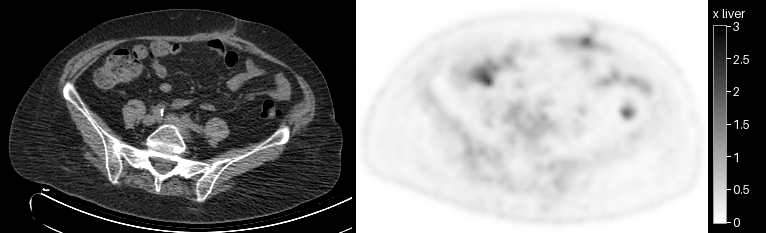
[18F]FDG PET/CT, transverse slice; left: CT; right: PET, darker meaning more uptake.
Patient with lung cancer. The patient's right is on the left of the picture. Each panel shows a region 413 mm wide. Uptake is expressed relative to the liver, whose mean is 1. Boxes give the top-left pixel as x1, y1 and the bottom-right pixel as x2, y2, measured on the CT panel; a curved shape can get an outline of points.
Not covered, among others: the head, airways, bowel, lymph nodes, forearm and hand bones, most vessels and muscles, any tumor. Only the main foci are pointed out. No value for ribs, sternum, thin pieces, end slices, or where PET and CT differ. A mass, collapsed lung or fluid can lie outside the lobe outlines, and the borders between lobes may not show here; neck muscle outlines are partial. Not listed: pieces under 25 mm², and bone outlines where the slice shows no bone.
Pelvic level.
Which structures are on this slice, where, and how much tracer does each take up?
| Structure | Location | Uptake |
|---|---|---|
| left iliac artery | x1=182 y1=114 x2=202 y2=132 | - |
| right iliac artery | x1=152 y1=105 x2=163 y2=116 | - |
| left iliac vein | x1=165 y1=114 x2=190 y2=139 | - |
| right iliac vein | x1=143 y1=115 x2=156 y2=125 | - |
| left deep back muscles | x1=163 y1=179 x2=191 y2=197 | mean uptake 0.4 times the liver's |
| right deep back muscles | x1=124 y1=171 x2=152 y2=190 | mean uptake 0.5 times the liver's |
| left gluteus maximus | x1=219 y1=186 x2=229 y2=191 | - |
| right gluteus maximus | x1=84 y1=151 x2=103 y2=170 | - |
| left gluteus medius | outline 275,145 283,148 279,157 227,183 218,183 229,167 | mean uptake 0.3 times the liver's |
| right gluteus medius | outline 67,104 72,105 82,115 98,136 103,148 103,159 94,153 83,138 68,113 | mean uptake 0.3 times the liver's |
| left psoas | x1=203 y1=119 x2=227 y2=143 | mean uptake 0.3 times the liver's |
| left iliacus | x1=218 y1=149 x2=242 y2=157 | - |
| right psoas | x1=123 y1=101 x2=144 y2=125 | mean uptake 0.5 times the liver's |
| right iliopsoas | x1=97 y1=118 x2=109 y2=129 | - |
| left ilium | outline 284,127 289,132 285,142 229,164 217,176 205,198 202,201 197,200 196,184 214,163 250,151 | mean uptake 0.5 times the liver's |
| right ilium | outline 67,83 72,84 98,125 117,140 116,149 121,170 115,183 109,179 105,148 100,135 82,112 64,96 63,89 | mean uptake 0.7 times the liver's |
| sacrum | outline 119,141 138,150 154,148 158,152 206,163 209,167 188,177 173,174 163,179 156,190 152,173 147,168 131,165 118,152 | mean uptake 0.6 times the liver's |
| vertebra | x1=147 y1=125 x2=185 y2=151 | mean uptake 0.7 times the liver's |